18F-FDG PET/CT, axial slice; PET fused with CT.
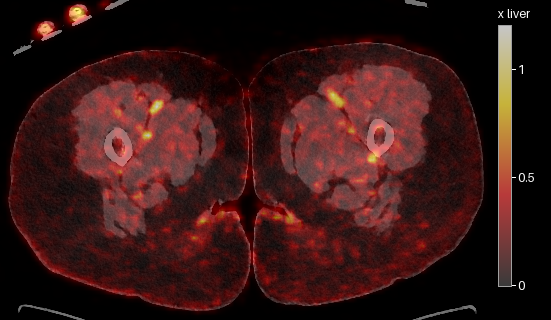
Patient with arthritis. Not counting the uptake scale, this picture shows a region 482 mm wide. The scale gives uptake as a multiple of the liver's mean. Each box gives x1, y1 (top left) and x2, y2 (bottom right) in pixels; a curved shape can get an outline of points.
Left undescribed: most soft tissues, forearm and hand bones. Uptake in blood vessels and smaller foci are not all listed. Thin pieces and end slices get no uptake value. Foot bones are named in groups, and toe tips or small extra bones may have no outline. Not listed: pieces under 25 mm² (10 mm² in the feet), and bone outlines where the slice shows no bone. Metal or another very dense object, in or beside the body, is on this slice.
Thigh level.
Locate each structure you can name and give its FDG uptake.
The left gluteus maximus is at x1=374 y1=206 x2=383 y2=215. The right gluteus maximus is at x1=110 y1=201 x2=141 y2=229. Left femur, x1=368 y1=117 x2=394 y2=156, mean uptake 0.3 times the liver's. Right femur, x1=103 y1=126 x2=132 y2=165, mean uptake 0.3 times the liver's.
A focus of increased uptake lies in or next to an arm or hand, at x1=74 y1=8 x2=81 y2=14; peak uptake 0.9 times the liver's mean. A blood vessel, other physiologic uptake, inflammation or a lesion can look like this.